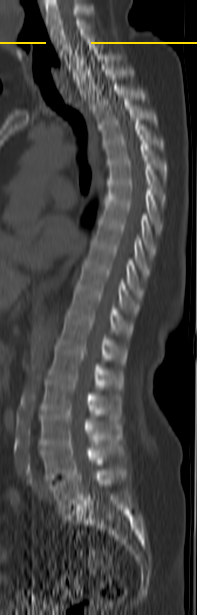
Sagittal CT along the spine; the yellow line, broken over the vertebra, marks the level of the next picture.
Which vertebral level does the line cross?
The line runs through the body of C4.
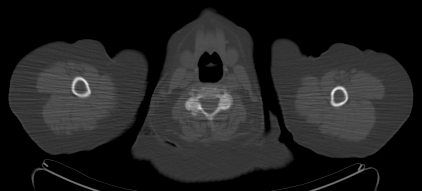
Transverse CT slice, bone window.
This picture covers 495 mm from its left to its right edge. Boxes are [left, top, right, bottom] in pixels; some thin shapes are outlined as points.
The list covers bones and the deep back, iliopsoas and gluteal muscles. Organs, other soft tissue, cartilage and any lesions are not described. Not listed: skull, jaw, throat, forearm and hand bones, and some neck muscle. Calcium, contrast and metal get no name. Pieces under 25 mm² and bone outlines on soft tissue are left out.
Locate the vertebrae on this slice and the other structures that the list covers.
Anatomy:
C4 vertebra: [186, 87, 232, 119]
Part of C5: [188, 107, 198, 114]
Left humerus: [331, 86, 348, 107]
Right humerus: [71, 76, 90, 97]